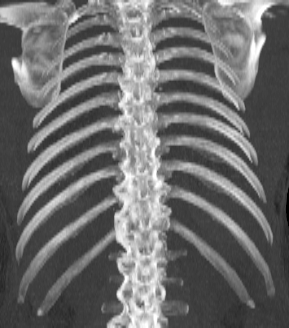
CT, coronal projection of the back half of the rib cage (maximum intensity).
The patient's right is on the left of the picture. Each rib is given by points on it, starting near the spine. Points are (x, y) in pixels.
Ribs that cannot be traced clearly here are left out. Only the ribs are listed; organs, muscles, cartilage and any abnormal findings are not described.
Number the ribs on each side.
Right rib 2: (83, 9)
Right rib 3: (105, 20) (85, 25) (67, 36)
Right rib 4: (107, 39) (87, 44) (67, 53)
Right rib 5: (109, 58) (88, 62) (67, 72)
Right rib 6: (109, 76) (87, 84) (66, 96)
Right rib 7: (108, 98) (87, 106) (66, 118)
Right rib 8: (108, 123) (88, 131) (68, 141)
Right rib 9: (110, 146) (90, 154) (70, 167)
Right rib 10: (111, 170) (91, 178) (71, 192)
Right rib 11: (113, 199) (92, 212) (72, 229)
Right rib 12: (114, 232) (94, 251) (72, 270)
Left rib 2: (184, 1)
Left rib 3: (163, 15) (184, 16)
Left rib 4: (165, 33) (186, 32) (207, 39)
Left rib 5: (167, 53) (188, 52) (209, 58)
Left rib 6: (167, 75) (188, 74) (208, 82)
Left rib 7: (166, 96) (187, 97) (208, 103)
Left rib 8: (166, 118) (187, 118) (208, 124)
Left rib 9: (168, 140) (189, 141) (210, 150)
Left rib 10: (170, 166) (191, 168) (212, 179)
Left rib 11: (171, 191) (192, 198) (213, 211)
Left rib 12: (172, 224) (193, 238) (214, 257)